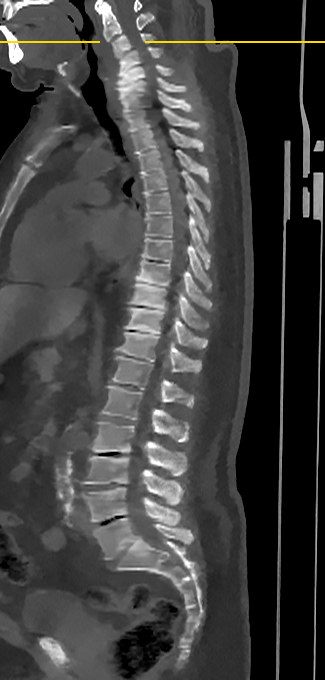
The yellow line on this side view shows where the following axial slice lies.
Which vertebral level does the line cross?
The line crosses the C3 vertebral body.
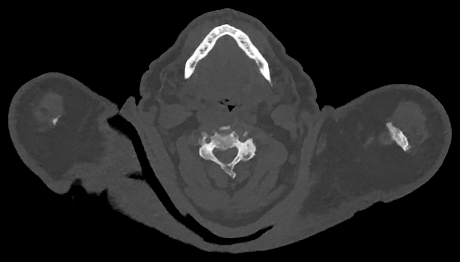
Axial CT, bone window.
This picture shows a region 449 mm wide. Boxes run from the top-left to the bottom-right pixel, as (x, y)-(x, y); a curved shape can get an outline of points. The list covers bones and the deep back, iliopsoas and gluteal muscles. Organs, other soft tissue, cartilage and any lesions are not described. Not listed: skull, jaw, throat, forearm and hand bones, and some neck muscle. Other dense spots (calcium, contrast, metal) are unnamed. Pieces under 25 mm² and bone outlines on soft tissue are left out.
The C3 vertebra is at (211, 132)-(257, 168) and (197, 148)-(213, 160) and (198, 135)-(205, 145). Left scapula at (383, 120)-(409, 156). The right scapula is at (49, 109)-(67, 133).